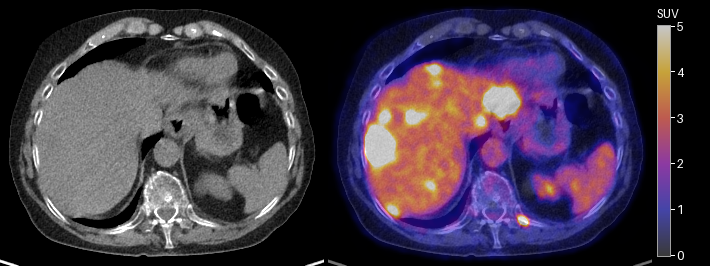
PET/CT with FDG, axial slice; left: CT; right: fused PET/CT.
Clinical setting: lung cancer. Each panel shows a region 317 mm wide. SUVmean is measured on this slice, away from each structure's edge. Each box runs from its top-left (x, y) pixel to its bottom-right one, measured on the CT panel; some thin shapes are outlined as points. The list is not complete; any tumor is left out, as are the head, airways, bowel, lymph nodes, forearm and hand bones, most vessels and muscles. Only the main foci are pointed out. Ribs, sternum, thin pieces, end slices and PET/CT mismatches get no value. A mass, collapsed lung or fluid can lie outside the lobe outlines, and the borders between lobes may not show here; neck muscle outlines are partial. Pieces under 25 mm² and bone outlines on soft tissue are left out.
Lower chest and upper abdomen.
Structures:
Left kidney: (196, 173) to (230, 199)
Liver: (40, 61) to (181, 216); SUVmean about 3.1
Right lower lobe: outline (137, 195) (132, 207) (133, 211) (122, 222) (112, 226) (93, 226) (83, 223) (83, 220) (103, 221) (116, 217) (133, 202) and (143, 135) to (159, 154)
Right middle lobe: outline (129, 38) (138, 38) (141, 42) (86, 63) (60, 79) (66, 69) (96, 47)
Left upper lobe: (263, 78) to (272, 89)
Spleen: (228, 143) to (287, 212); SUVmean about 2.6
Stomach: (189, 95) to (242, 155); SUVmean about 1.3; within 1 cm of its outline or inside it: peak over SUV 5, where the scale ends
Myocardium: (202, 53) to (237, 89)
Left ventricle: (217, 59) to (232, 73)
Right ventricle: (167, 54) to (210, 81); SUVmean about 1.5
Aorta: (154, 138) to (179, 166); SUVmean about 2.3
Inferior vena cava: (137, 116) to (148, 128)
Left deep back muscles: (173, 227) to (227, 244); SUVmean about 0.8
Right deep back muscles: (113, 230) to (161, 245); SUVmean about 0.9
Vertebrae (parts of two levels): (141, 172) to (191, 231) and (161, 224) to (172, 247); SUVmean about 1.3
Right ribs: (51, 65) to (64, 78) and (42, 86) to (51, 98) and (34, 112) to (41, 123) and (33, 148) to (38, 168) and (46, 200) to (64, 219) and (109, 222) to (134, 232)
Left ribs: (241, 45) to (254, 60) and (265, 68) to (276, 79) and (277, 89) to (287, 99) and (286, 113) to (293, 127) and (288, 149) to (293, 167) and (257, 199) to (276, 217) and (187, 205) to (216, 226)
There is increased uptake at (37, 110) to (67, 167), (155, 87) to (189, 116), (78, 110) to (97, 123), (99, 65) to (112, 74), (59, 205) to (69, 214) and (149, 116) to (156, 125) (brightest of these: peak over SUV 5, where the scale ends).